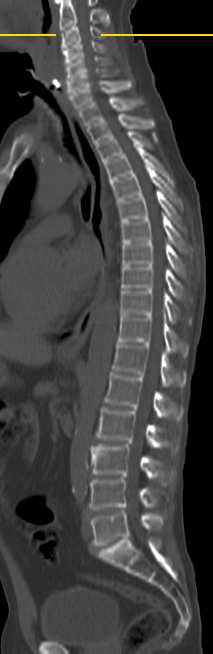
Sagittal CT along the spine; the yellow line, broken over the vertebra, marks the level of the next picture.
The line runs through the body of C3.
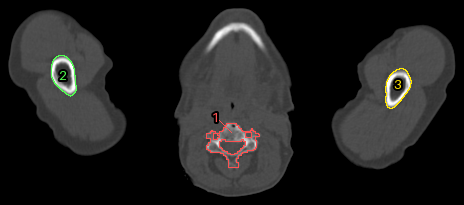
Transverse CT slice, bone window.
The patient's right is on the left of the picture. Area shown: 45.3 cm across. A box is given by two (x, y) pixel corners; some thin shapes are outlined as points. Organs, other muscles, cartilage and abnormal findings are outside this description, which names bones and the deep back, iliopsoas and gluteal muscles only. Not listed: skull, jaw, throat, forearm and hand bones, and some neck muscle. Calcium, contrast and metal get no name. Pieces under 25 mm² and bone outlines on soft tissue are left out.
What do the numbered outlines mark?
1: C3
2: right humerus
3: left humerus